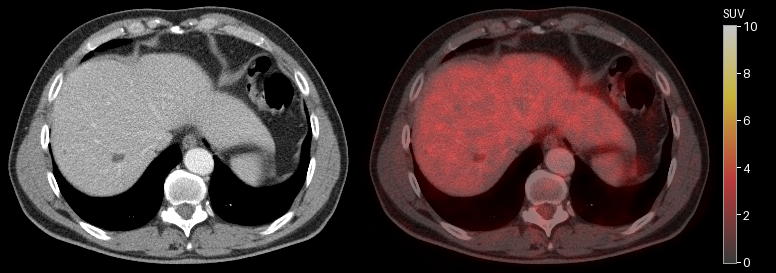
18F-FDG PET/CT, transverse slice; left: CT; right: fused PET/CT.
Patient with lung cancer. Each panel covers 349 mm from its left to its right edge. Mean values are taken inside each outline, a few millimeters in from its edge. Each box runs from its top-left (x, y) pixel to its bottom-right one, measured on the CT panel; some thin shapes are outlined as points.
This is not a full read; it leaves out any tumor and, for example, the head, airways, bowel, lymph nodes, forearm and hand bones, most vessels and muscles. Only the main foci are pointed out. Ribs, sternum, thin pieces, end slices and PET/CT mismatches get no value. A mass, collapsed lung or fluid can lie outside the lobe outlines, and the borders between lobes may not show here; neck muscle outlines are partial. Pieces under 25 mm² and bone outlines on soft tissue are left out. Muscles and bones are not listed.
Lower chest and upper abdomen.
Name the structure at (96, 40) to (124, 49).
Right middle lobe.
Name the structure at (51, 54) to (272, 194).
Liver, SUVmean about 2.6.
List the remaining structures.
Aorta: (184, 147) to (213, 174); SUVmean about 1.6, below the liver
Left lower lobe: outline (310, 127) (306, 174) (300, 190) (283, 214) (258, 225) (230, 222) (219, 216) (210, 197) (216, 165) (214, 157) (247, 186) (275, 186) (298, 170) (302, 144); SUVmean about 0.5, well below the liver
Right lower lobe: outline (173, 144) (178, 147) (181, 157) (164, 177) (160, 205) (149, 220) (130, 230) (107, 230) (79, 216) (65, 199) (54, 176) (55, 164) (56, 170) (76, 191) (88, 197) (115, 197) (137, 183) (151, 161); SUVmean about 0.5, well below the liver
Spleen: (231, 155) to (260, 183)
Inferior vena cava: (151, 132) to (170, 148)